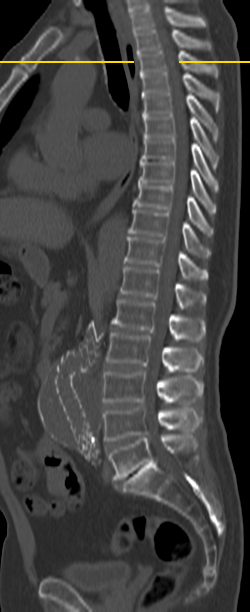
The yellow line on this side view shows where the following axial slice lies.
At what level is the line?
The line runs through the body of T3.
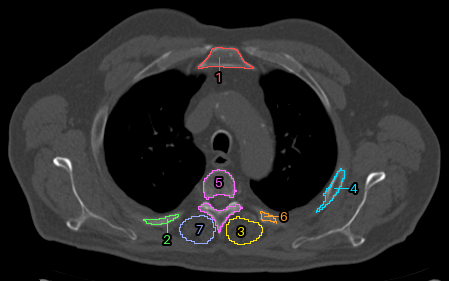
CT, axial slice, bone window.
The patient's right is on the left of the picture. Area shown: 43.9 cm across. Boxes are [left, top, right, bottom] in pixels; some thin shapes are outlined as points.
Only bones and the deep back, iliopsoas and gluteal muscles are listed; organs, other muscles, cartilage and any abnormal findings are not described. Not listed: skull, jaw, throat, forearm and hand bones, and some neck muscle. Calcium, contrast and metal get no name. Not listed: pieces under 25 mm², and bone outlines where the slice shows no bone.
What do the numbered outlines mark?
1: sternum
2: right rib 4
3: left paraspinal muscles
4: left rib 3
5: T3
6: left rib 4
7: right paraspinal muscles
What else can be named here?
Left rib 2: outline 285,55 301,65 321,88 329,102 329,110 310,84 279,63 279,56
Right rib 2: outline 169,52 172,53 172,62 166,68 134,81 140,71
Right rib 3: [91, 108, 107, 164]
Left scapula: outline 378,171 384,173 384,178 369,188 350,225 351,231 364,239 362,243 354,245 345,233 338,231 293,246 301,236 316,237 344,225 363,198 367,176
Right scapula: outline 57,156 70,160 75,189 86,207 113,225 132,230 133,239 122,229 116,230 93,216 87,217 76,229 66,224 79,214 80,204 68,172 53,162